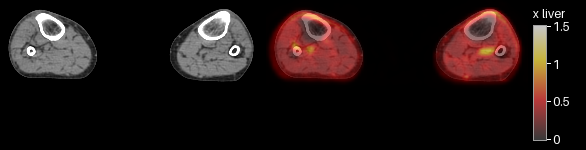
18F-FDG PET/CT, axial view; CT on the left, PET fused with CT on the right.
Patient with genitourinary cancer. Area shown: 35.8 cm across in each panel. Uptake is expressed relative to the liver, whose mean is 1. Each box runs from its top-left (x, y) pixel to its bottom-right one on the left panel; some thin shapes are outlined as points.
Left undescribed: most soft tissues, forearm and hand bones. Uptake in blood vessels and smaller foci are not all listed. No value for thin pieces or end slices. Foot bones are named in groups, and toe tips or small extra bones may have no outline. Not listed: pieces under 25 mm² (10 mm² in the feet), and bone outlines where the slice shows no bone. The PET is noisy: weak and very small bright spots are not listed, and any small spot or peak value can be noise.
Lower legs.
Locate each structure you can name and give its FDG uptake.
The left fibula is at (229, 45) to (239, 55). The right fibula is at (27, 46) to (35, 55). Left tibia, (198, 11) to (229, 40), mean uptake 0.1 times the liver's. Right tibia, (36, 13) to (64, 40), mean uptake 0.2 times the liver's.